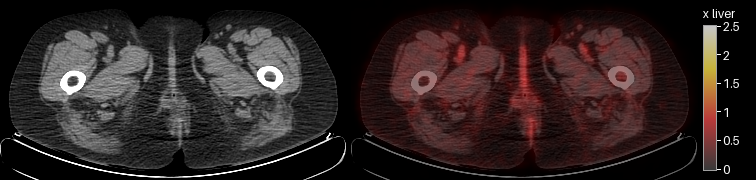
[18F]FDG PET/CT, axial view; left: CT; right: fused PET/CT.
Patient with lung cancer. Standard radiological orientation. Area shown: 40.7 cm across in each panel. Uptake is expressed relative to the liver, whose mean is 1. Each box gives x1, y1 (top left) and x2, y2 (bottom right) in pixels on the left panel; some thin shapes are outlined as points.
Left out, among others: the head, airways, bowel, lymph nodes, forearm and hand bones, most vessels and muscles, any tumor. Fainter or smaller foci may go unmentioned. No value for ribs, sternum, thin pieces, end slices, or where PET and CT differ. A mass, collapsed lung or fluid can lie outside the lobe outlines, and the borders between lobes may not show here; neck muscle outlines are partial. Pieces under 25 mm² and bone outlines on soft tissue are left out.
Level of the upper thighs, below the pelvic bones.
Anatomy and uptake:
- Left gluteus maximus: x1=249 y1=103 x2=289 y2=143; mean uptake 0.2 times the liver's
- Right gluteus maximus: x1=61 y1=110 x2=115 y2=150; mean uptake 0.2 times the liver's
- Left femur: x1=257 y1=66 x2=282 y2=88; mean uptake 0.4 times the liver's
- Right femur: x1=60 y1=70 x2=85 y2=93; mean uptake 0.3 times the liver's